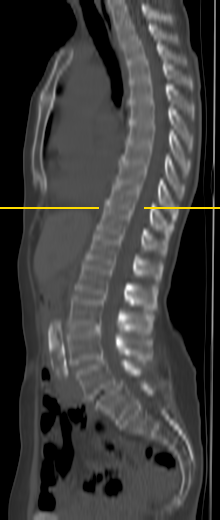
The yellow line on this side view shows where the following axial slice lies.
The line crosses the T10 vertebral body.
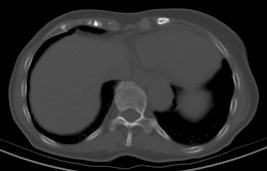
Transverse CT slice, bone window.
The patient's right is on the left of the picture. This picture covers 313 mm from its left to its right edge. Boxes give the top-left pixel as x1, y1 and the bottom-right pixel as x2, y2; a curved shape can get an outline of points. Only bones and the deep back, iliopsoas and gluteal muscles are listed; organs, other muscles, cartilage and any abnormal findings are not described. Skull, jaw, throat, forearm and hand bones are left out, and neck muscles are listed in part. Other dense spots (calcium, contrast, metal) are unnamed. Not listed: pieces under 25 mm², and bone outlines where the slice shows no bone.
On this slice:
- Part of T9: x1=126 y1=132 x2=130 y2=145
- T10 vertebra: x1=109 y1=83 x2=151 y2=132
- Left 5th rib: x1=212 y1=37 x2=228 y2=57
- Left 6th rib: x1=233 y1=73 x2=239 y2=88
- Left 7th rib: x1=230 y1=98 x2=236 y2=114
- Left 8th rib: x1=217 y1=124 x2=228 y2=139
- Left 9th rib: x1=183 y1=146 x2=202 y2=152
- Left 10th rib: x1=155 y1=122 x2=168 y2=138
- Right 5th rib: x1=48 y1=26 x2=63 y2=35
- Right 6th rib: x1=24 y1=56 x2=31 y2=71
- Right 7th rib: x1=21 y1=81 x2=25 y2=97
- Right 8th rib: x1=23 y1=106 x2=30 y2=121
- Right 9th rib: x1=40 y1=135 x2=58 y2=146
- Right 10th rib: x1=87 y1=128 x2=101 y2=139
- Left deep back muscles: x1=133 y1=131 x2=172 y2=151
- Right deep back muscles: x1=89 y1=129 x2=124 y2=149